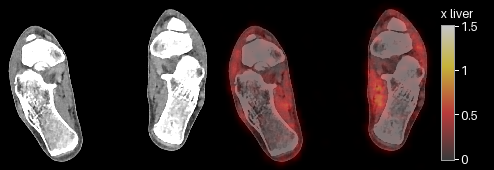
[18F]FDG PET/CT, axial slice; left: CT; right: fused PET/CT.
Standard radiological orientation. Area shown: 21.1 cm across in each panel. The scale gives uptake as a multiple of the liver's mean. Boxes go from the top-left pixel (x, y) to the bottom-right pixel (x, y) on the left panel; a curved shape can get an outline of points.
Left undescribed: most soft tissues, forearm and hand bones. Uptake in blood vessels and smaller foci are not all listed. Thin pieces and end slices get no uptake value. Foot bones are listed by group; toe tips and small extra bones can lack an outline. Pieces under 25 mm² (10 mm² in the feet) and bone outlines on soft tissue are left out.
The slice passes through the ankles or feet.
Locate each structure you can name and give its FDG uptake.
| Structure | Location | Uptake |
|---|---|---|
| left tarsal bones | (151, 16) to (203, 144) | mean uptake 0.1 times the liver's |
| right tarsal bones | (16, 33) to (77, 154) | mean uptake 0.1 times the liver's |